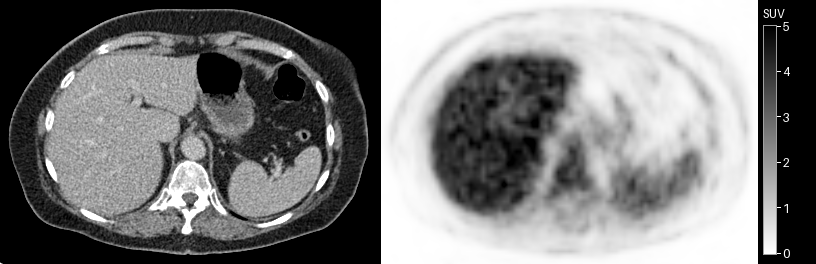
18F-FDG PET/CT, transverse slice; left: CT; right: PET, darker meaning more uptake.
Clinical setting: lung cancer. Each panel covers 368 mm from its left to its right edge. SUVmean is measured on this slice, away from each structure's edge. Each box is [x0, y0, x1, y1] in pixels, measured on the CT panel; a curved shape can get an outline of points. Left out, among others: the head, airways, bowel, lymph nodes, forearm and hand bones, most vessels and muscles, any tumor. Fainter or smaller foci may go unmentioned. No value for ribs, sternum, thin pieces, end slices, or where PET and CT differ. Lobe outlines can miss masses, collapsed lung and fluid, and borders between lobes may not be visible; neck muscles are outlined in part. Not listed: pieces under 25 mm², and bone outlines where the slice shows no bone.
The slice passes through the abdomen.
On this slice:
- Liver: [50, 52, 198, 215]; SUVmean 4.0
- Spleen: [227, 146, 320, 216]; SUVmean 2.8
- Stomach: [196, 51, 254, 142]; SUVmean 0.8
- Aorta: [181, 135, 206, 159]; SUVmean 3.3
- Inferior vena cava: [153, 122, 178, 141]; SUVmean 3.3
- Portal and splenic vein: [129, 80, 141, 105] and [275, 162, 280, 174]
- Left deep back muscles: [193, 212, 243, 238]; SUVmean 1.2
- Right deep back muscles: [126, 212, 181, 233]; SUVmean 1.2
- Vertebrae (parts of two levels): [164, 162, 211, 207] and [181, 206, 205, 233]; SUVmean 3.6
- Right ribs: [96, 45, 106, 53] and [61, 72, 72, 87] and [45, 111, 52, 130] and [45, 160, 57, 181] and [149, 190, 169, 209] and [82, 211, 112, 222]
- Left ribs: [284, 51, 291, 58] and [316, 82, 328, 101] and [327, 125, 332, 145] and [316, 171, 328, 190] and [209, 190, 225, 213] and [258, 214, 289, 227]